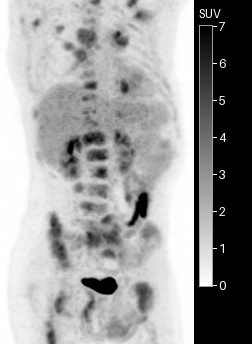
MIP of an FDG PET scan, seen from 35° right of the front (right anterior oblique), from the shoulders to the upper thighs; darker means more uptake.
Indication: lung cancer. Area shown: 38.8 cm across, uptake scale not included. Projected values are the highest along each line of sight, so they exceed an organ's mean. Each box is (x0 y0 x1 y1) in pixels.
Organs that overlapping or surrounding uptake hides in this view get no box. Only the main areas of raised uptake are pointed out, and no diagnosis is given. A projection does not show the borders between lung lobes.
| Structure | Location | Uptake |
|---|---|---|
| heart | (85 58 160 104) | peak SUV 3.6 in this picture |
| liver | (32 82 145 170) | projected value about SUV 2.6 |
| left kidney | (101 126 137 177) | peak SUV 6.3 in this picture |
| right kidney | (47 131 87 182) | peak over SUV 7, where the scale ends |
| urinary bladder | (78 275 120 296) | peak over SUV 7, where the scale ends |
Focal uptake over the spine, at (81 130 106 146): peak over SUV 7, where the scale ends. A focus of increased uptake lies over the sternum, at (112 30 129 47); peak SUV 6.6 in this picture. A focus of increased uptake lies over the spine, at (93 166 107 179); peak SUV 6.6 in this picture. A focus of increased uptake lies over the sternum, at (120 80 129 95); peak SUV 6.3 in this picture. There is a focus of increased uptake over the spine (peak SUV 6.3 in this picture), at (86 149 108 161). There is a focus of increased uptake over the sacrum (peak SUV 6.2 in this picture), at (85 230 103 248).
Further increased uptake at (136 190 150 218), (126 199 140 227), (82 298 95 318) and (125 193 132 201) (highest among them: peak over SUV 7, where the scale ends) lies outside the named organs, though on this projection it may overlap them.